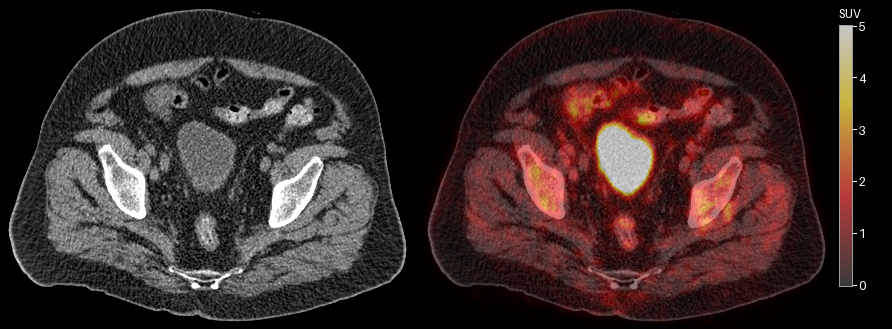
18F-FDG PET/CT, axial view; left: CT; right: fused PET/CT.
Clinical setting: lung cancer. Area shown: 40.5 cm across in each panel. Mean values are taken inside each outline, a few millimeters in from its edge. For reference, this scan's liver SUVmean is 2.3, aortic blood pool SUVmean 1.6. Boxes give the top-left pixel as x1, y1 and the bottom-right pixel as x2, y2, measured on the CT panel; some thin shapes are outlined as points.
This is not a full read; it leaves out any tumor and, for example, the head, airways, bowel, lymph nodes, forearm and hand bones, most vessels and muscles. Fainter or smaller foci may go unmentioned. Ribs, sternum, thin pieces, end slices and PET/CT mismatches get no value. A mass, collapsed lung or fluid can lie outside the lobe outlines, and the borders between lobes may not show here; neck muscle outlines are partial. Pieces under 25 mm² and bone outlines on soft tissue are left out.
The slice passes through the pelvis.
[{"structure": "bladder", "location": "x1=178 y1=122 x2=234 y2=187", "uptake": "peak above the display maximum of SUV 5"}, {"structure": "left external iliac artery", "location": "x1=267 y1=142 x2=277 y2=152"}, {"structure": "right external iliac artery", "location": "x1=145 y1=144 x2=160 y2=178"}, {"structure": "left external iliac vein", "location": "x1=259 y1=156 x2=270 y2=170"}, {"structure": "right external iliac vein", "location": "x1=159 y1=153 x2=169 y2=170"}, {"structure": "left gluteus maximus", "location": "x1=228 y1=235 x2=360 y2=294", "uptake": "mean SUV 0.8"}, {"structure": "right gluteus maximus", "location": "outline 51,213 78,227 98,228 138,245 166,270 172,283 166,287 150,286 113,264 62,251 51,240 48,226", "uptake": "mean SUV 0.7"}, {"structure": "left gluteus medius", "location": "x1=293 y1=176 x2=369 y2=241", "uptake": "mean SUV 1.0"}, {"structure": "right gluteus medius", "location": "x1=47 y1=161 x2=93 y2=223", "uptake": "mean SUV 0.7"}, {"structure": "left gluteus minimus", "location": "outline 333,165 343,168 346,173 337,194 309,220 296,224 318,195 325,171", "uptake": "mean SUV 1.1"}, {"structure": "right gluteus minimus", "location": "outline 79,155 89,159 93,175 112,199 117,212 101,206 82,186 74,167", "uptake": "mean SUV 0.8"}, {"structure": "left iliopsoas muscle", "location": "x1=271 y1=142 x2=335 y2=180", "uptake": "mean SUV 1.0"}, {"structure": "right iliopsoas muscle", "location": "x1=91 y1=130 x2=149 y2=170", "uptake": "mean SUV 0.8"}, {"structure": "left iliac bone", "location": "x1=268 y1=156 x2=321 y2=227", "uptake": "mean SUV 2.0"}, {"structure": "right iliac bone", "location": "x1=99 y1=145 x2=144 y2=218", "uptake": "mean SUV 2.1"}, {"structure": "sacrum", "location": "outline 171,265 182,272 209,270 223,275 235,268 240,268 241,271 221,278 217,287 211,287 212,281 199,281 200,286 193,287 190,278 170,271"}]